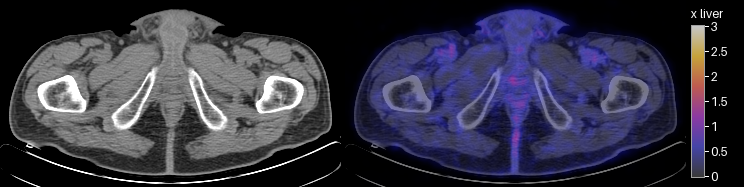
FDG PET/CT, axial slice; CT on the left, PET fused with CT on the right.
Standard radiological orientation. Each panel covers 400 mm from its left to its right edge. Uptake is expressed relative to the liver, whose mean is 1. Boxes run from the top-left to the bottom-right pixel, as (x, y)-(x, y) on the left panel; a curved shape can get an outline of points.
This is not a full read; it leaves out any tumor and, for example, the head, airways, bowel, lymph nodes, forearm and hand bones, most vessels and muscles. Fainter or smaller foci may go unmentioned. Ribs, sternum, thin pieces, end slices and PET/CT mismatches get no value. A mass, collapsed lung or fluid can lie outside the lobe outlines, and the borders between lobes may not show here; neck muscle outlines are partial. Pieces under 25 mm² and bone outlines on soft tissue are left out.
The slice passes through the pelvis.
The left gluteus maximus is at (188, 119)-(289, 158), mean uptake 0.3 times the liver's. Right gluteus maximus, (45, 118)-(150, 155), mean uptake 0.3 times the liver's. Right iliopsoas at (75, 71)-(81, 81). Left inferior pubic (ischiopubic) ramus and ischium (188, 69)-(226, 130): mean uptake 0.2 times the liver's. Right inferior pubic (ischiopubic) ramus and ischium, outline (153, 68) (156, 68) (155, 78) (138, 117) (129, 127) (118, 129) (113, 123) (112, 114) (132, 97), mean uptake 0.2 times the liver's. Left femur (257, 75)-(303, 112): mean uptake 0.1 times the liver's. Right femur (37, 75)-(85, 112): mean uptake 0.2 times the liver's.